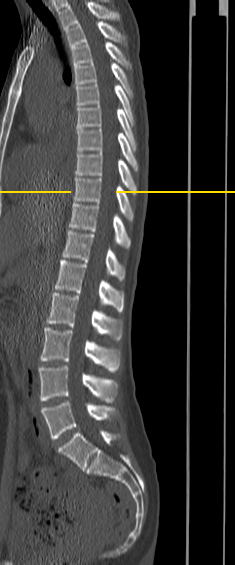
Sagittal CT along the spine; the yellow line, broken over the vertebra, marks the level of the next picture.
The line crosses the T10 vertebral body.
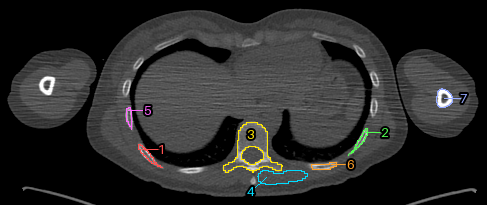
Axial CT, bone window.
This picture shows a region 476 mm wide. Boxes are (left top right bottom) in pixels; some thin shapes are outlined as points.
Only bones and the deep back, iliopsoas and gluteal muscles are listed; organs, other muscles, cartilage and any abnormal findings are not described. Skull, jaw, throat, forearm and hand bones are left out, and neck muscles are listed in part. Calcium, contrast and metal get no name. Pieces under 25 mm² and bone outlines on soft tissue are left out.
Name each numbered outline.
1: right 9th rib
2: left 9th rib
3: T10 vertebra
4: left deep back muscles
5: right 8th rib
6: left 10th rib
7: left humerus
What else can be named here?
Left 5th rib: (312 33 334 41)
Left 6th rib: (354 45 364 56)
Left 7th rib: (369 71 379 86)
Left 8th rib: (371 99 376 115)
Right 5th rib: (155 37 181 49)
Right 6th rib: (134 57 144 69)
Right 7th rib: (123 79 130 95)
Right 10th rib: (178 167 202 173)
Sternum: (242 39 256 46)
Right humerus: (38 75 55 95)
Right deep back muscles: (208 168 248 184)